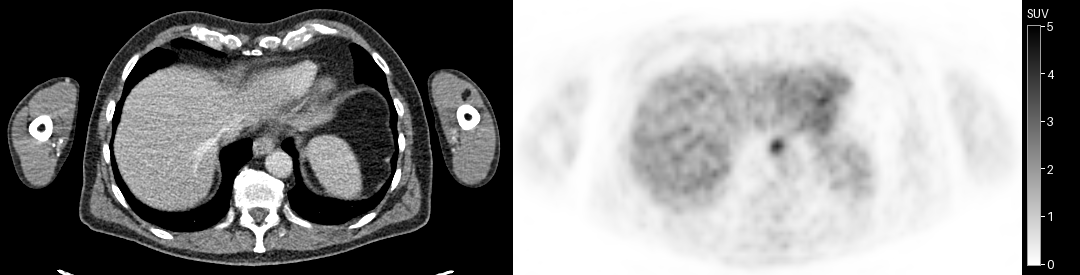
[18F]FDG PET/CT, axial slice; CT on the left, PET in inverted gray scale on the right.
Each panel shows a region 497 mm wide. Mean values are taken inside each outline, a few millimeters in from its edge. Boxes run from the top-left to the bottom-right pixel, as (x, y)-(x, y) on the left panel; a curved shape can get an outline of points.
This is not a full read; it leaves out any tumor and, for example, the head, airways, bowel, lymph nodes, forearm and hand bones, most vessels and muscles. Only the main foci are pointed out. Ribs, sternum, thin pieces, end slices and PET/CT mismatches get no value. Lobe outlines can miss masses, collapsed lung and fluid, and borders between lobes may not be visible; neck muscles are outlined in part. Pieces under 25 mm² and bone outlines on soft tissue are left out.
Lower chest and upper abdomen.
Anatomy and uptake:
- Liver: (114, 66)-(280, 210); SUVmean 1.6
- Left lower lobe: outline (288, 138) (296, 152) (300, 182) (315, 197) (338, 202) (364, 202) (374, 197) (393, 175) (390, 185) (373, 208) (347, 221) (337, 224) (309, 221) (289, 201) (288, 192) (294, 188) (297, 178) (294, 158) (281, 145) and (380, 88)-(397, 139) and (392, 142)-(397, 168); SUVmean 0.5
- Right lower lobe: outline (241, 140) (250, 140) (251, 156) (234, 174) (227, 210) (214, 224) (200, 230) (171, 230) (141, 218) (124, 198) (112, 168) (111, 158) (126, 190) (146, 208) (166, 214) (196, 211) (217, 196) (223, 184) (221, 154) (229, 145) and outline (157, 48) (170, 51) (170, 59) (147, 71) (126, 91) (114, 127) (115, 108) (123, 96) (127, 77) (144, 55); SUVmean 0.4
- Left upper lobe: (352, 45)-(387, 88); SUVmean 0.2
- Spleen: (306, 135)-(362, 198); SUVmean 1.3
- Myocardium: (315, 78)-(333, 96)
- Right ventricle: (271, 62)-(317, 97); SUVmean 1.7
- Aorta: (264, 149)-(291, 177); SUVmean 1.0
- Inferior vena cava: (218, 122)-(240, 141); SUVmean 1.1
- Left deep back muscles: (264, 228)-(325, 250); SUVmean 0.6
- Right deep back muscles: (198, 231)-(253, 250); SUVmean 0.5
- Left humerus: (457, 105)-(479, 129); SUVmean 0.4
- Right humerus: (29, 115)-(52, 141); SUVmean 0.5
- Vertebrae (parts of two levels): (235, 169)-(282, 221) and (244, 222)-(273, 251) and (280, 228)-(285, 234)
- Right ribs: (123, 55)-(137, 77) and (107, 100)-(114, 119) and (103, 143)-(108, 161) and (112, 185)-(125, 205) and (217, 211)-(233, 228) and (151, 228)-(171, 238)
- Left ribs: (372, 52)-(387, 71) and (394, 98)-(402, 114) and (398, 134)-(404, 150) and (392, 169)-(400, 188) and (284, 207)-(311, 227) and (351, 212)-(374, 227)